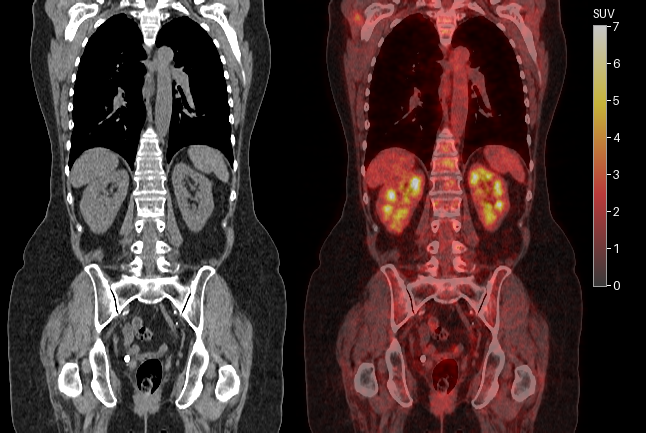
FDG PET/CT, coronal view; left: CT; right: fused PET/CT.
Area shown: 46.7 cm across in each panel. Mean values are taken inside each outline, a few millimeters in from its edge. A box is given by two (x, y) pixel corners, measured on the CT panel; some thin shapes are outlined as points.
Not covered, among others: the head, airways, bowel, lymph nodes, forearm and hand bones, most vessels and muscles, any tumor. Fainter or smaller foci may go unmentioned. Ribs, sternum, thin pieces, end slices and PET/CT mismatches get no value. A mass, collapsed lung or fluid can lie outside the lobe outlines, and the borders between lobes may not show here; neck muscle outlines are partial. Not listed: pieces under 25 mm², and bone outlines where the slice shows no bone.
The plane lies in the back part of the trunk.
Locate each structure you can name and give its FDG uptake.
Left kidney, (172, 163)-(213, 231), mean SUV 3.5. The right kidney is at (80, 169)-(128, 233), mean SUV 3.6. Liver, (70, 146)-(118, 186), mean SUV 2.3. Lower lobe of the left lung (167, 96)-(232, 164): mean SUV 0.6. The lower lobe of the right lung is at (68, 67)-(145, 168), mean SUV 0.6. Middle lobe of the right lung: (73, 92)-(107, 104). Upper lobe of the left lung, (155, 17)-(227, 104), mean SUV 0.5. The upper lobe of the right lung is at (73, 13)-(145, 93), mean SUV 0.5. The spleen is at (187, 144)-(228, 181), mean SUV 2.1. Aorta, (154, 47)-(173, 140), mean SUV 1.9. The pulmonary artery is at (170, 67)-(187, 89), mean SUV 1.3. Left gluteus maximus: (244, 341)-(250, 368). Right gluteus maximus, (43, 306)-(61, 355), mean SUV 0.7. Left gluteus medius, (205, 276)-(246, 365), mean SUV 1.0. The right gluteus medius is at (54, 272)-(92, 365), mean SUV 0.9. The left gluteus minimus is at (210, 345)-(218, 353). The left psoas muscle is at (167, 195)-(180, 250), mean SUV 1.3. Right psoas muscle (121, 199)-(133, 245): mean SUV 1.2. The left pelvic bone is at outline (202, 266) (211, 266) (215, 270) (206, 279) (203, 299) (201, 300) (203, 325) (201, 326) (200, 336) (208, 354) (208, 363) (201, 375) (201, 389) (198, 395) (185, 408) (177, 408) (174, 401) (183, 389) (188, 358) (196, 340) (193, 328) (182, 313) (190, 297) (190, 285), mean SUV 1.4. The right pelvic bone is at (84, 264)-(116, 406), mean SUV 1.4. Sacrum, (111, 276)-(189, 312), mean SUV 1.4. Right clavicle at (93, 0)-(102, 3). Left femur (215, 366)-(239, 402): mean SUV 0.6. Right femur (58, 362)-(81, 396): mean SUV 0.5. The left scapula is at outline (213, 0) (222, 4) (225, 18) (235, 34) (239, 61) (235, 57) (220, 24) (210, 18) (204, 18) (201, 14) (200, 7) (205, 4) (211, 4), mean SUV 1.5. Right scapula, (65, 2)-(97, 40), mean SUV 1.4. Vertebrae (parts of 12 levels), (127, 0)-(147, 12) and (149, 0)-(173, 12) and (141, 13)-(159, 27) and (143, 28)-(157, 42) and (146, 43)-(150, 44) and (143, 131)-(154, 136) and (137, 139)-(159, 155) and (135, 157)-(162, 173) and (134, 176)-(165, 194) and (135, 197)-(164, 215) and (154, 217)-(163, 230) and (135, 219)-(143, 231) and (131, 240)-(142, 252) and (157, 242)-(169, 252) and (120, 259)-(140, 271) and (158, 259)-(178, 273), mean SUV 2.4. The right ribs are at (120, 0)-(126, 6) and (132, 11)-(138, 16) and (94, 21)-(102, 27) and (82, 37)-(86, 46) and (75, 58)-(79, 66) and (71, 75)-(75, 81) and (69, 88)-(72, 96) and (68, 103)-(72, 111) and (68, 120)-(72, 128) and (66, 141)-(69, 149) and (65, 165)-(67, 175) and (66, 193)-(70, 203) and (77, 225)-(79, 230). Left ribs: (172, 4)-(187, 14) and (162, 13)-(167, 18) and (201, 24)-(208, 31) and (213, 39)-(218, 48) and (221, 56)-(224, 63) and (224, 71)-(227, 78) and (227, 86)-(230, 93) and (228, 99)-(232, 106) and (229, 114)-(232, 123) and (231, 135)-(234, 143) and (233, 161)-(236, 170) and (231, 191)-(234, 200).
Increased uptake in or close to the left kidney lies at (174, 169)-(195, 185), (188, 202)-(198, 222) and (197, 180)-(205, 194); brightest of these: peak above the display maximum of SUV 7. Increased uptake in or close to the right kidney lies at (90, 189)-(98, 201), (98, 210)-(110, 220) and (108, 176)-(123, 201); brightest of these: peak above the display maximum of SUV 7.
There is a focus of increased uptake at the level of the lower neck or upper chest, 14 cm right of the midline (SUV up to 3.6 here), at (59, 15)-(62, 20).